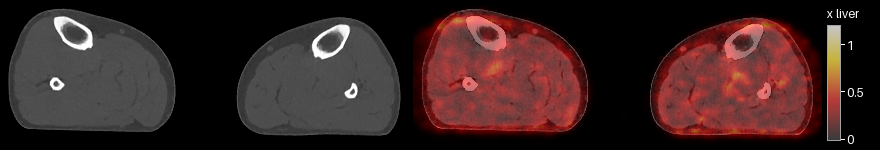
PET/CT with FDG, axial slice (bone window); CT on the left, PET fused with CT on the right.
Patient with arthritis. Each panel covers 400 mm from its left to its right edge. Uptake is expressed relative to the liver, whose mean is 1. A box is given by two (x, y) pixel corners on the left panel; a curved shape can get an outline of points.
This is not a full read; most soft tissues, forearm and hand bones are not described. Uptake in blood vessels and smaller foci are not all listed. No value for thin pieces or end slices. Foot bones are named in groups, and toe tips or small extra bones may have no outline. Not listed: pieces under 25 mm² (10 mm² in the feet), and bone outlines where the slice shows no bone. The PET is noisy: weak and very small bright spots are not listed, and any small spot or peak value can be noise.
The slice passes through the lower legs.
| Structure | Location | Uptake |
|---|---|---|
| left fibula | (345, 82)-(358, 98) | - |
| right fibula | (50, 76)-(64, 90) | - |
| left tibia | (311, 23)-(350, 59) | about 0.2 x liver |
| right tibia | (53, 14)-(93, 50) | about 0.3 x liver |